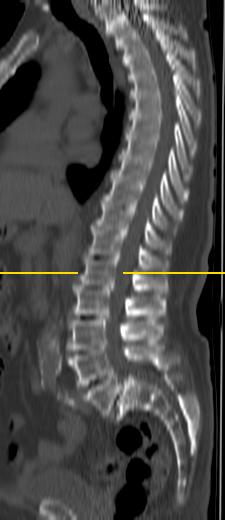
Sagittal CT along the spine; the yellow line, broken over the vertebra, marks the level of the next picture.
The slice is at L1.
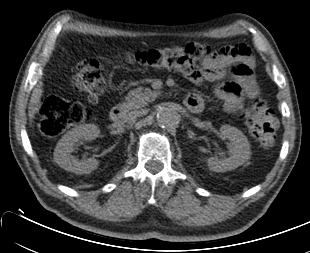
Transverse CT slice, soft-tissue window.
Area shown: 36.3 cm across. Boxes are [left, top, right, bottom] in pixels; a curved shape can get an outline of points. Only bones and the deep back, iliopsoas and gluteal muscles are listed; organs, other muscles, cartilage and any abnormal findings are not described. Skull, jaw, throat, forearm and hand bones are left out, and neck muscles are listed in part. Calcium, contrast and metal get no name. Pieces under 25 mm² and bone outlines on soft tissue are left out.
[{"structure": "part of T12", "location": "[149, 198, 153, 202]"}, {"structure": "L1 vertebra", "location": "[125, 133, 185, 182]"}, {"structure": "left 9th rib", "location": "[282, 103, 288, 116]"}, {"structure": "left 10th rib", "location": "[280, 142, 287, 158]"}, {"structure": "left 11th rib", "location": "[243, 185, 260, 196]"}, {"structure": "left 12th rib", "location": "[196, 189, 209, 195]"}, {"structure": "right 10th rib", "location": "[21, 129, 30, 152]"}, {"structure": "right 11th rib", "location": "[58, 185, 76, 195]"}, {"structure": "right 12th rib", "location": "[102, 184, 115, 191]"}, {"structure": "left deep back muscles", "location": "[158, 184, 228, 223]"}, {"structure": "right deep back muscles", "location": "[83, 183, 147, 217]"}, {"structure": "right psoas", "location": "[128, 157, 131, 162]"}]